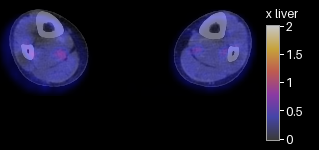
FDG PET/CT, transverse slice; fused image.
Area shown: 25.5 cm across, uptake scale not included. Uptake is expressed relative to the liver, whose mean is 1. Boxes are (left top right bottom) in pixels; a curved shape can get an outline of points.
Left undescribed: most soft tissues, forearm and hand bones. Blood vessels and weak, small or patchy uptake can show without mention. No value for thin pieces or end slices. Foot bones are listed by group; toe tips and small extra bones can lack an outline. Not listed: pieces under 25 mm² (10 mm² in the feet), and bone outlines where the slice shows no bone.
Lower legs.
Left fibula at (227 46 239 61). The right fibula is at (21 44 33 59). The left tibia is at (199 12 226 39), mean uptake 0.1 times the liver's. Right tibia, (36 11 63 38), mean uptake 0.2 times the liver's.